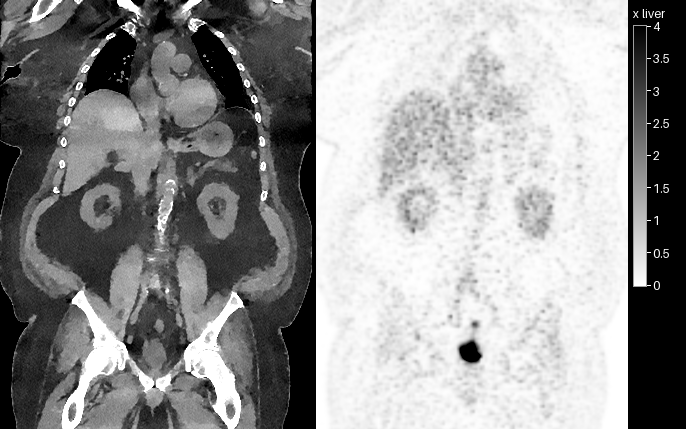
FDG PET/CT, coronal reformat; CT on the left, PET in inverted gray scale on the right.
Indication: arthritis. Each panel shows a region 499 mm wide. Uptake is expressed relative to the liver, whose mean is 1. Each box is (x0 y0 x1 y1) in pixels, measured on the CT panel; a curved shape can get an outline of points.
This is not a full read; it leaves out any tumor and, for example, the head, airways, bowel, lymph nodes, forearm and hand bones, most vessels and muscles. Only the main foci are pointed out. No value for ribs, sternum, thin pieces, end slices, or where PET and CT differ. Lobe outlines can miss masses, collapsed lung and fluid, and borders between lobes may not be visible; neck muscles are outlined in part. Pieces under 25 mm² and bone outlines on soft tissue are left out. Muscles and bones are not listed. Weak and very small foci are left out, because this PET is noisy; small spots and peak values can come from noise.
The plane lies in the middle of the trunk.
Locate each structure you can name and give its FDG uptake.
Outlined structures:
Left adrenal: (187 165 202 185)
Bladder: (143 338 165 363); peak above the display maximum of 4 x liver
Left kidney: (196 183 237 238); about 1.0 x liver
Right kidney: (79 184 118 228); about 1.2 x liver
Liver: (63 89 162 194) and (189 130 198 135); mean uptake on this slice 1.0 times the whole liver's mean
Lower lobe of the left lung: (225 91 248 108)
Lower lobe of the right lung: (85 86 107 93) and (109 88 123 93)
Middle lobe of the right lung: (86 65 129 92); about 0.3 x liver
Upper lobe of the left lung: (192 26 242 95); about 0.2 x liver
Upper lobe of the right lung: (91 30 134 65); about 0.2 x liver
Pancreas: (213 160 237 172); about 0.6 x liver
Spleen: (252 150 256 155)
Stomach with its contents: (179 120 233 157); about 0.4 x liver
Heart muscle: outline 192,75 203,76 211,81 217,93 217,107 211,117 203,124 195,127 185,127 175,122 174,115 185,120 198,119 206,112 210,102 209,93 203,84 180,83 183,78; about 0.5 x liver
Left atrium: (166 96 177 112); about 0.8 x liver
Right atrium: (130 75 159 118); about 0.8 x liver
Left ventricle: (171 83 209 119); about 0.8 x liver
Aorta: (152 41 174 89) and (157 165 174 229); about 0.8 x liver
Left iliac artery: (164 284 176 304)
Right iliac artery: (136 288 147 309)
Left iliac vein: (149 276 160 294) and (176 314 182 327)
Right iliac vein: (140 270 149 288) and (129 310 138 324); about 0.9 x liver
IVC: (131 118 160 194); about 0.8 x liver
Portal or splenic vein: (117 150 128 159) and (203 160 214 168)
Pulmonary artery: (171 55 189 72); about 0.9 x liver
On PET there is increased uptake at (90 210 92 212) and (91 216 92 219), in or next to the right kidney (brightest of these: up to 2.2 x liver).
There is increased uptake at (156 323 160 327) (up to 2.8 x liver).